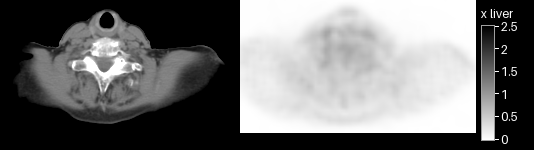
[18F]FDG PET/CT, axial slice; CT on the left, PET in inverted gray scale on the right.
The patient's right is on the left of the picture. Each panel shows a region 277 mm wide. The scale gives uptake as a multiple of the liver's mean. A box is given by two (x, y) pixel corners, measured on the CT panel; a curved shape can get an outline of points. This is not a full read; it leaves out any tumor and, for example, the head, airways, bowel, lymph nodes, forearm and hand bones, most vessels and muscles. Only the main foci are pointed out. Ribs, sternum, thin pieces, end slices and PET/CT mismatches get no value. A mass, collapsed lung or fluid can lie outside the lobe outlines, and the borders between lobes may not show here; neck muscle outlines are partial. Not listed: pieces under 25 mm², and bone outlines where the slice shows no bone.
Level of the thoracic inlet.
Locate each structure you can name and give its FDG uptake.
Left lobe of the thyroid: (118, 28)-(122, 33). Right lobe of the thyroid: (90, 27)-(94, 33). The left paraspinal muscles are at (107, 79)-(127, 103), about 0.4 x liver. Right paraspinal muscles, (77, 74)-(96, 99), about 0.4 x liver. Vertebrae (parts of three levels), (98, 38)-(112, 43) and (84, 43)-(128, 57) and outline (85, 58) (91, 60) (103, 73) (116, 60) (131, 63) (133, 71) (115, 75) (101, 92) (98, 80) (90, 71) (72, 68) (74, 61), about 0.7 x liver. Left rib at (133, 63)-(140, 69).